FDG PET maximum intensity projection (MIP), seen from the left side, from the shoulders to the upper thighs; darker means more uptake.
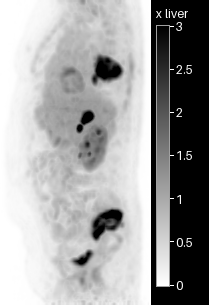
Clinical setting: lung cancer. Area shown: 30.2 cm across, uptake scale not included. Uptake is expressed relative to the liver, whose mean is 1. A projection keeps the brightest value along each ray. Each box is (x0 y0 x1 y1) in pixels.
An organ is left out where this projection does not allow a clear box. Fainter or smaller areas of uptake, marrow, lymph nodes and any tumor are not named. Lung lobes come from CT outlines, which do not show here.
Organs that stand out:
Liver: (38 74 118 158); projected value about 1.1 x the liver's mean
Urinary bladder: (67 249 93 268); peak above 3 times the liver's mean, the top of the scale
Kidney region: (69 119 109 175); peak above 3 times the liver's mean, the top of the scale
An area of increased uptake lies at the level of the pelvis, covering (91 209 122 240); peak above 3 times the liver's mean, the top of the scale. An area of increased uptake lies at the level of the chest, covering (90 54 122 85); peak above 3 times the liver's mean, the top of the scale.
There is also increased uptake at (79 109 94 125) on this projection (peak above 3 times the liver's mean, the top of the scale).